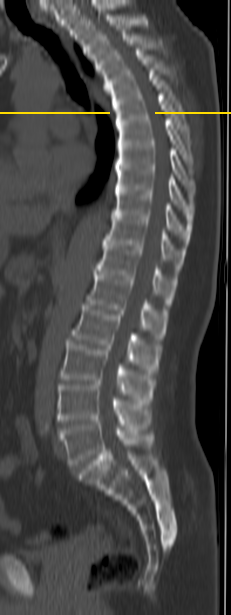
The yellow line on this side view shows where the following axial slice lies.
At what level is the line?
The slice is at T6.
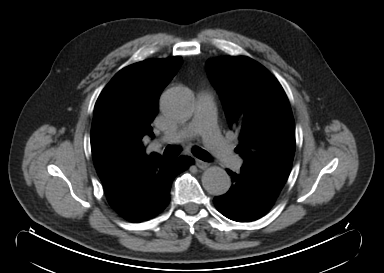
Axial CT, soft-tissue window.
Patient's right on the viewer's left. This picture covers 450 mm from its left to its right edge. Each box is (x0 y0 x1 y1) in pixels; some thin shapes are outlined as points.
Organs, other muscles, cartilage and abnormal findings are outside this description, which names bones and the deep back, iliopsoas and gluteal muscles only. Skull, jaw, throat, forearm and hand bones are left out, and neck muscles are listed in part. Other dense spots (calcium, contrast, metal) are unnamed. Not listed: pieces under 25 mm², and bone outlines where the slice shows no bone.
On this slice:
Part of T5: (190 227 193 232)
T6: (175 174 205 204) and (175 213 202 226)
Part of T7: (210 220 221 228) and (198 210 206 215) and (177 210 183 214)
Left rib 4: (274 72 293 102)
Left rib 5: (296 127 301 147)
Left rib 6: (288 166 298 188)
Left rib 7: outline 207,199 213,209 236,223 258,221 277,207 283,206 274,218 261,227 226,230 207,209 204,204
Right rib 3: (119 59 132 69)
Right rib 4: (88 86 101 112)
Right rib 5: (84 136 90 158)
Right rib 6: (92 179 101 199)
Right rib 7: outline 173,202 174,207 169,215 152,228 128,229 121,226 123,224 140,224 157,219 168,213
Sternum: (173 41 200 55)
Left scapula: outline 334,159 337,160 335,168 330,172 323,173 314,190 304,199 298,200 311,190 320,171
Right scapula: outline 50,165 59,168 69,181 73,193 81,200 87,202 88,206 83,205 72,195 69,185 63,178 49,172 48,167
Left paraspinal muscles: (196 221 228 241)
Right paraspinal muscles: (159 219 187 239)